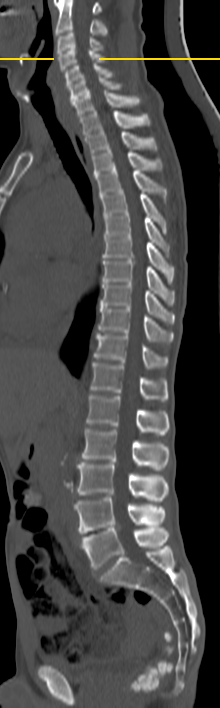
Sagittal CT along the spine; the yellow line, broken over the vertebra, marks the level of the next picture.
The line runs through the body of C4.
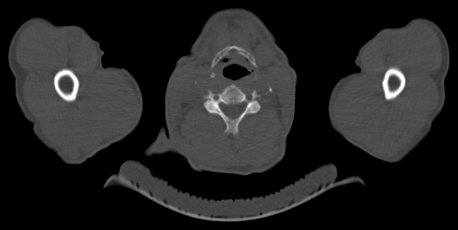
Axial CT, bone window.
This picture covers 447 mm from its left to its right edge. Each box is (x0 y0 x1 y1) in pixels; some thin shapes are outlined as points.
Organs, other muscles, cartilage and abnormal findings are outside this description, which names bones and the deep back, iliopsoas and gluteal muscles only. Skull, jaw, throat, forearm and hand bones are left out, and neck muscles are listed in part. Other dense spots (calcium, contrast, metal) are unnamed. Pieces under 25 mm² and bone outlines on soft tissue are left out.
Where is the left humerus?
At (382 66 405 100).
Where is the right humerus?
At (54 68 78 102).
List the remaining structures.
C4 vertebra: outline 231,84 239,87 247,100 218,103 219,110 231,120 236,120 245,111 252,100 252,91 259,95 253,98 259,104 259,110 241,118 236,134 226,133 223,118 209,113 203,106 208,91 219,94